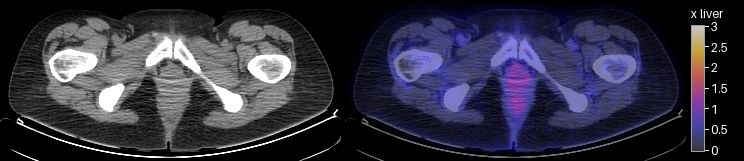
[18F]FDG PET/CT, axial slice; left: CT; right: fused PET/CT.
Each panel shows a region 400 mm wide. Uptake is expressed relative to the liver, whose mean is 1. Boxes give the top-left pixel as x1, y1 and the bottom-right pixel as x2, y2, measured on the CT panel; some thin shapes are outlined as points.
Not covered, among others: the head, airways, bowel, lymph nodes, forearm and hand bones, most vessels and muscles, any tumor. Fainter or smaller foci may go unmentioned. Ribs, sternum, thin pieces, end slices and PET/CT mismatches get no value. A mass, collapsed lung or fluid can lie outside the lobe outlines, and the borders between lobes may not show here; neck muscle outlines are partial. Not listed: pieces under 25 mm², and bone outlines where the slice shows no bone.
Pelvis.
On this slice:
- Right femoral artery: x1=112 y1=35 x2=116 y2=39
- Left gluteus maximus: outline 282,84 290,86 288,99 259,118 235,127 211,127 206,123 206,119 215,113 240,113 260,93; about 0.3 x liver
- Right gluteus maximus: outline 54,83 80,91 102,111 128,111 136,116 136,120 123,123 93,118 55,99 49,91 50,85; about 0.3 x liver
- Left iliopsoas muscle: x1=237 y1=44 x2=254 y2=58
- Right iliopsoas muscle: x1=86 y1=33 x2=107 y2=50; about 0.3 x liver
- Left ischium and pubis: outline 178,38 206,79 240,97 242,103 237,111 227,110 220,96 208,83 174,57 175,41; about 0.5 x liver
- Right pubis: x1=146 y1=36 x2=171 y2=66; about 0.6 x liver
- Right ischium: x1=99 y1=84 x2=123 y2=111; about 0.5 x liver
- Left femur: x1=248 y1=54 x2=290 y2=82; about 0.4 x liver
- Right femur: x1=49 y1=49 x2=97 y2=81; about 0.4 x liver